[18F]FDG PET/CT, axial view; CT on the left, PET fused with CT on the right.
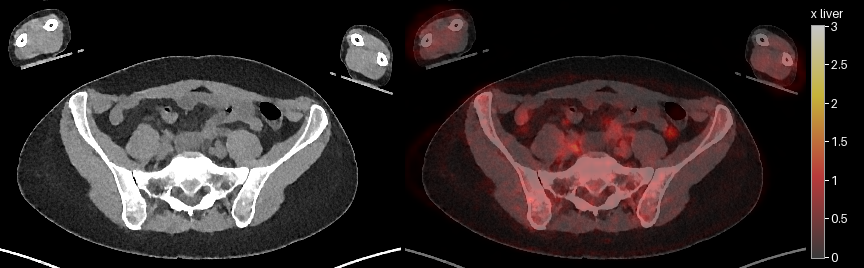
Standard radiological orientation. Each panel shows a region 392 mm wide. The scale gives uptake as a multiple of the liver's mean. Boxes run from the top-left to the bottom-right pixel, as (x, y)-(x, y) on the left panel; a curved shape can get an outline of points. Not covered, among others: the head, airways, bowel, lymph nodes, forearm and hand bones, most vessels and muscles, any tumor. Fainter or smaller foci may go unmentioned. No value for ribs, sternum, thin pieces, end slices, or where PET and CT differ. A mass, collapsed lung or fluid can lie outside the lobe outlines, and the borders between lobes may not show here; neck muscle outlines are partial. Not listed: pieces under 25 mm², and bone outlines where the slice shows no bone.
Pelvis.
Anatomy and uptake:
- Left iliac artery: (222, 130)-(231, 135)
- Right iliac artery: (162, 130)-(172, 141)
- Left iliac vein: (210, 144)-(226, 157)
- Right iliac vein: (156, 142)-(171, 158)
- Left deep back muscles: (196, 205)-(229, 231); mean uptake 0.3 times the liver's
- Right deep back muscles: (149, 207)-(186, 231); mean uptake 0.3 times the liver's
- Left gluteus maximus: (258, 199)-(281, 218)
- Right gluteus maximus: outline (88, 188) (92, 188) (103, 196) (117, 210) (118, 220) (113, 220) (99, 208) (88, 195); mean uptake 0.3 times the liver's
- Left gluteus medius: outline (322, 135) (326, 136) (326, 141) (320, 155) (275, 203) (261, 208) (259, 198) (273, 173); mean uptake 0.2 times the liver's
- Right gluteus medius: outline (65, 127) (71, 128) (106, 168) (117, 188) (120, 203) (110, 203) (70, 160) (62, 140); mean uptake 0.3 times the liver's
- Left iliopsoas: (225, 124)-(303, 164); mean uptake 0.3 times the liver's
- Right iliopsoas: (92, 124)-(160, 167); mean uptake 0.3 times the liver's
- Left ilium: outline (313, 104) (325, 110) (328, 119) (325, 129) (269, 173) (255, 199) (251, 221) (241, 228) (232, 215) (232, 207) (250, 170) (271, 165) (290, 151) (306, 129); mean uptake 0.6 times the liver's
- Right ilium: outline (79, 92) (86, 92) (86, 120) (92, 137) (108, 158) (131, 172) (143, 198) (146, 217) (138, 229) (129, 228) (122, 218) (122, 199) (112, 170) (79, 134) (68, 106) (70, 98); mean uptake 0.6 times the liver's
- Sacrum: (133, 156)-(248, 215); mean uptake 0.5 times the liver's